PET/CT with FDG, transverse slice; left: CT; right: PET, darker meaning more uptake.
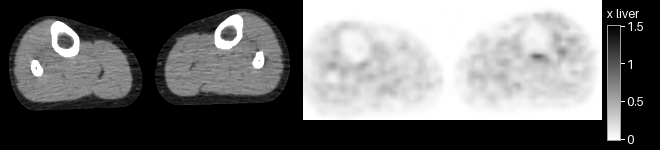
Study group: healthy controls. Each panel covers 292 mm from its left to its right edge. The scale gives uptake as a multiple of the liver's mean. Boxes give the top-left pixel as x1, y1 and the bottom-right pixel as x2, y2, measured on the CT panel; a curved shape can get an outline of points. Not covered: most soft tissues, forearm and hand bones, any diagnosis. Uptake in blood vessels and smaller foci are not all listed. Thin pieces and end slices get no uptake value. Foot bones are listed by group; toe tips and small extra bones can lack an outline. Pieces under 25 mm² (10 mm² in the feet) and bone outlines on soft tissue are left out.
Lower legs.
Outlined structures:
Left fibula: x1=253 y1=52 x2=263 y2=68
Right fibula: x1=31 y1=60 x2=42 y2=75
Left tibia: x1=214 y1=15 x2=242 y2=49; mean uptake 0.1 times the liver's
Right tibia: x1=51 y1=21 x2=79 y2=57; mean uptake 0.2 times the liver's